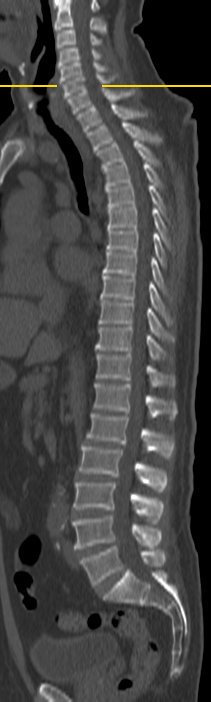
Sagittal CT along the spine; the yellow line, broken over the vertebra, marks the level of the next picture.
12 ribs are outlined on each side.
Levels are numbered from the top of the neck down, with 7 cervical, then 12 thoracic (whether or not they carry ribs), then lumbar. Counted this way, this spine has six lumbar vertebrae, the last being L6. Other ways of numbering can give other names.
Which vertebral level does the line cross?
The line runs through the body of C6.
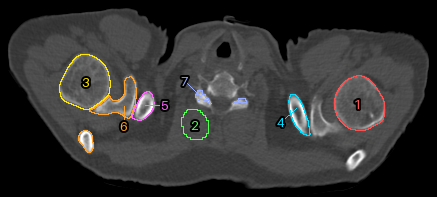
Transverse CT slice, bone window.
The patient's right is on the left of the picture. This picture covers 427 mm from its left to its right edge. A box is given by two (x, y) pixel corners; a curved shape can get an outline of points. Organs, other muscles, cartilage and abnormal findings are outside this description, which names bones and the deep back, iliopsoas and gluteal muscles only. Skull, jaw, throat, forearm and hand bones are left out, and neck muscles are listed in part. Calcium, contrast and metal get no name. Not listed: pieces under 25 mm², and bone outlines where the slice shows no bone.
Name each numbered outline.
1: left humerus
2: right paraspinal muscles (part)
3: right humerus
4: left clavicle
5: right clavicle
6: right scapula
7: C7
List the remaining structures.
C6: (192, 72)-(253, 97) and (227, 103)-(246, 111) and (198, 100)-(211, 106)
Left scapula: (309, 98)-(347, 137) and (346, 149)-(366, 170)
Left paraspinal muscles (part): (224, 114)-(249, 145)